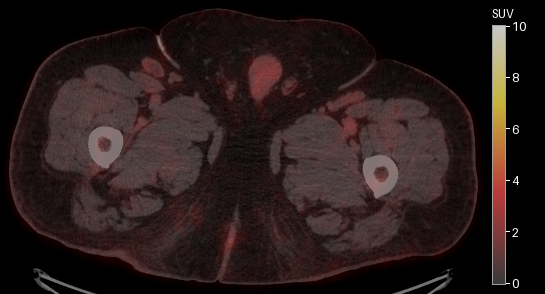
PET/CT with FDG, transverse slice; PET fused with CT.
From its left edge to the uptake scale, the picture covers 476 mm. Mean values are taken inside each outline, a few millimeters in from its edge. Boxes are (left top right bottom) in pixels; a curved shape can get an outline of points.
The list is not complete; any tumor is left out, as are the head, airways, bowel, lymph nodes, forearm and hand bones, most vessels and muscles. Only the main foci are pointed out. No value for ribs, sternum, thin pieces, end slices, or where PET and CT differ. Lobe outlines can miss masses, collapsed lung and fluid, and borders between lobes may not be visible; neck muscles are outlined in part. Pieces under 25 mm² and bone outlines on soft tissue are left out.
Level of the upper thighs, below the pelvic bones.
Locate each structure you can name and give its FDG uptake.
Anatomy and uptake:
Left gluteus maximus: (346 211 397 246); SUVmean 0.6
Right gluteus maximus: (76 191 106 226); SUVmean 0.5
Left femur: (363 155 397 196); SUVmean 0.7
Right femur: (88 126 123 167); SUVmean 0.6